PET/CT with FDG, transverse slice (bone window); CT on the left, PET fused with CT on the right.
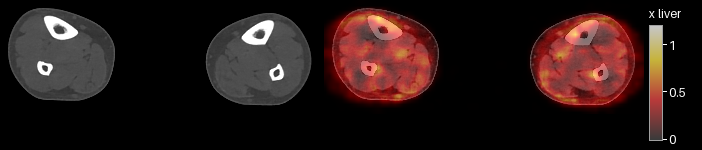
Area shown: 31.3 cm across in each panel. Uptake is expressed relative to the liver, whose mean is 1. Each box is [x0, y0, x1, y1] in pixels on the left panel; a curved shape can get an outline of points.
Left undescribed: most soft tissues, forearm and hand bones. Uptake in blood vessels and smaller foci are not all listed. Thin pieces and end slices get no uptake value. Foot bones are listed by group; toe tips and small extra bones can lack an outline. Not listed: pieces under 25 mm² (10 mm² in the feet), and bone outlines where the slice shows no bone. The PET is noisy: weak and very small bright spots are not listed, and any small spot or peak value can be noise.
The slice passes through the lower legs.
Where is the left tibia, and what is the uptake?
At [242, 19, 275, 44]; mean uptake 0.3 times the liver's.
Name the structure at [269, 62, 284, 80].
Left fibula.
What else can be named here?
Right tibia: [43, 14, 77, 40]; mean uptake 0.4 times the liver's
Right fibula: [37, 59, 53, 75]